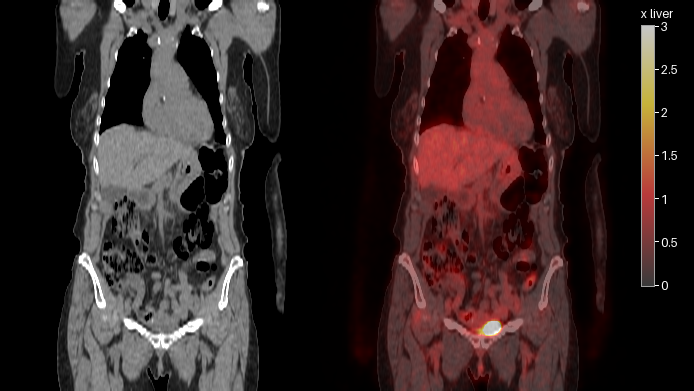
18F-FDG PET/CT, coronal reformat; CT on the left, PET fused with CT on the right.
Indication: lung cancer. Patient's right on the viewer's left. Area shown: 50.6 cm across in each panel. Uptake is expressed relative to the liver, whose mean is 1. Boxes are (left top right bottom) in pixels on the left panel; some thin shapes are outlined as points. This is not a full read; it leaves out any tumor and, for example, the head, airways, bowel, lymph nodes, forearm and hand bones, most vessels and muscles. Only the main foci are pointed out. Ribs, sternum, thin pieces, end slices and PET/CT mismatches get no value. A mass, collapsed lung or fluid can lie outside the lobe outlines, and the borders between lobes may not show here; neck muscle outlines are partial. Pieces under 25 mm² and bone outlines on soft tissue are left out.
The plane lies in the front part of the trunk.
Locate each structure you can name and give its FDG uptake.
The urinary bladder is at (153 322 178 334), peak above 3 times the liver's mean, the top of the scale. Gallbladder, (102 185 124 202), mean uptake 0.5 times the liver's. Liver (98 125 196 193): here 0.9 times the whole liver's mean. The right middle lobe is at (101 84 147 130), mean uptake 0.3 times the liver's. Left upper lobe, outline 186,31 191,34 192,38 199,38 200,41 204,41 209,50 216,78 218,108 221,113 221,130 224,135 224,143 221,143 220,140 215,140 216,128 208,103 196,87 191,75 187,74 186,69 179,62 178,47 180,46 181,38 185,37, mean uptake 0.2 times the liver's. The right upper lobe is at (110 31 150 87), mean uptake 0.2 times the liver's. Pancreas at (152 172 171 193). The stomach is at (169 156 201 202) and (129 188 154 209), mean uptake 0.7 times the liver's. The left thyroid lobe is at (170 0 175 15). The right thyroid lobe is at (152 0 158 12). Myocardium, outline 181,97 197,97 207,106 213,122 213,130 209,140 204,140 203,143 196,143 195,140 189,140 184,131 181,130 177,115 177,103, mean uptake 0.7 times the liver's. Right atrium, (141 81 161 127), mean uptake 0.7 times the liver's. The left ventricle is at (186 103 209 140), mean uptake 0.6 times the liver's. The right ventricle is at (156 100 190 143), mean uptake 0.7 times the liver's. The aorta is at (151 38 177 96), mean uptake 0.7 times the liver's. Left external iliac or femoral artery: (195 297 198 306). The right external iliac or femoral artery is at (124 300 129 306). Left external iliac or femoral vein: (192 303 199 315). Right external iliac or femoral vein: (124 307 130 315). The main pulmonary artery is at (171 66 190 99), mean uptake 0.7 times the liver's. The left gluteus medius is at (236 278 243 306). Right gluteus medius, (72 275 84 309), mean uptake 0.2 times the liver's. The left gluteus minimus is at (229 275 237 306). Right gluteus minimus at (83 269 92 309). Left iliopsoas, (199 272 226 343), mean uptake 0.3 times the liver's. Right iliopsoas, (99 278 122 315) and (94 328 112 343), mean uptake 0.3 times the liver's. Left pubic bone, outline 194,319 202,319 199,327 195,327 194,331 185,331 176,340 173,340 167,349 164,349 162,335 172,335 173,332 178,331 178,328 184,328 188,322 193,322, mean uptake 0.5 times the liver's. The left ilium is at outline 234,256 239,256 239,259 242,260 242,265 235,268 230,275 226,306 219,309 222,288, mean uptake 0.5 times the liver's. Right ilium, outline 82,253 87,253 90,265 95,272 101,296 104,300 104,309 100,309 97,306 89,269 85,268 81,262 78,262, mean uptake 0.5 times the liver's. Right pubic bone: outline 125,319 137,322 140,328 145,328 145,331 150,332 151,335 158,335 160,338 159,346 154,346 144,334 140,334 137,331 136,327 127,327. The left clavicle is at (209 0 221 8). Right clavicle: (115 0 124 12). Left humerus: (257 3 267 12). The right ribs are at (127 28 136 37) and (115 53 117 58) and (108 78 109 87) and (102 100 104 105) and (97 116 100 124) and (94 135 98 143) and (94 160 97 171). Left ribs at (192 28 201 37) and (211 50 212 55) and (217 72 218 80) and (219 94 221 102) and (222 119 225 127) and (226 135 229 146) and (229 156 232 171).
Increased uptake in or close to the urinary bladder lies at (161 322 180 334); peak above 3 times the liver's mean, the top of the scale.